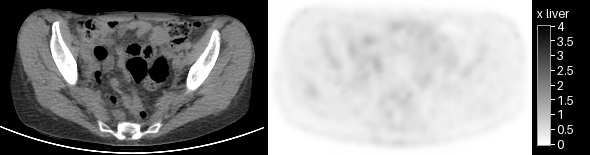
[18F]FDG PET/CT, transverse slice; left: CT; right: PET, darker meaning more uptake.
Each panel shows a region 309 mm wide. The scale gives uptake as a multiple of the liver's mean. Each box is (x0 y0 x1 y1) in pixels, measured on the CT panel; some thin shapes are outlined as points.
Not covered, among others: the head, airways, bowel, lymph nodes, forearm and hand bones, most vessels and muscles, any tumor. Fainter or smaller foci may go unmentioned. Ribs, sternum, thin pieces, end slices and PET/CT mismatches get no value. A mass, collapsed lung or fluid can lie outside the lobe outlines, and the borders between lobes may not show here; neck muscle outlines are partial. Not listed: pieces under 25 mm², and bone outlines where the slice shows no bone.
Pelvis.
[{"structure": "left iliac artery", "location": "(174 50 184 59)"}, {"structure": "right iliac artery", "location": "(79 37 89 51)"}, {"structure": "left iliac vein", "location": "(174 58 183 69)"}, {"structure": "right iliac vein", "location": "(82 49 89 61)"}, {"structure": "left gluteus maximus", "location": "outline 236,84 234,96 223,108 174,129 164,129 164,125 172,117 200,98", "uptake": "mean uptake 0.3 times the liver's"}, {"structure": "right gluteus maximus", "location": "outline 31,77 84,111 95,122 98,130 90,131 44,106 34,92", "uptake": "mean uptake 0.4 times the liver's"}, {"structure": "left gluteus medius", "location": "(202 29 248 92)", "uptake": "mean uptake 0.3 times the liver's"}, {"structure": "right gluteus medius", "location": "outline 26,24 33,27 38,58 59,81 62,86 60,88 34,78 26,71 20,52 20,34", "uptake": "mean uptake 0.3 times the liver's"}, {"structure": "left gluteus minimus", "location": "(208 31 231 78)", "uptake": "mean uptake 0.3 times the liver's"}, {"structure": "right gluteus minimus", "location": "(36 23 58 73)", "uptake": "mean uptake 0.3 times the liver's"}, {"structure": "left iliopsoas", "location": "outline 215,21 219,22 219,26 211,33 203,50 194,61 188,61 182,46 195,43", "uptake": "mean uptake 0.3 times the liver's"}, {"structure": "right iliopsoas", "location": "outline 51,14 64,20 78,40 79,50 75,56 66,45 58,24 48,18", "uptake": "mean uptake 0.4 times the liver's"}, {"structure": "left ilium", "location": "(187 31 219 89)", "uptake": "mean uptake 0.6 times the liver's"}, {"structure": "right ilium", "location": "(51 22 76 83)", "uptake": "mean uptake 0.7 times the liver's"}, {"structure": "sacrum", "location": "(99 122 160 138)", "uptake": "mean uptake 0.5 times the liver's"}]